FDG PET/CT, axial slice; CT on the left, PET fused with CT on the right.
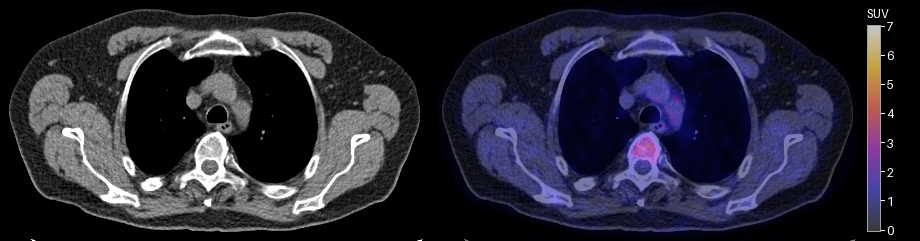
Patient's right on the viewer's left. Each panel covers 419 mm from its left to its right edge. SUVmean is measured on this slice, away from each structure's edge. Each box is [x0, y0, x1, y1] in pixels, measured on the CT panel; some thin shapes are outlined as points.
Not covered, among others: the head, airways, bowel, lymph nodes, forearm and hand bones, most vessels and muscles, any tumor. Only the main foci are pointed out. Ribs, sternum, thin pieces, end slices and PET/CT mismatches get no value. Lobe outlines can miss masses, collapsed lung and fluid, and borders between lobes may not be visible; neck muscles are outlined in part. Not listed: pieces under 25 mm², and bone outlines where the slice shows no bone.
Thoracic level.
| Structure | Location | Uptake |
|---|---|---|
| left upper lobe | [229, 52, 316, 180] | SUVmean about 0.4 |
| right upper lobe | [126, 51, 211, 174] | SUVmean about 0.4 |
| left deep back muscles | [214, 186, 247, 205] | SUVmean about 0.5 |
| right deep back muscles | [172, 183, 204, 205] | SUVmean about 0.8 |
| left scapula | outline 357,134 367,134 369,138 355,147 352,164 329,186 322,197 323,205 294,212 296,201 317,195 347,167 351,160 351,139 | SUVmean about 1.0 |
| right scapula | outline 65,128 82,131 83,151 89,164 113,185 136,195 137,205 111,202 101,197 108,191 106,184 84,163 79,142 64,135 | SUVmean about 1.1 |
| sternum | [187, 30, 246, 56] | - |
| vertebrae (parts of two levels) | [177, 132, 242, 190] and [205, 198, 210, 205] | SUVmean about 2.4 |
| right ribs | outline 157,43 161,43 162,48 149,54 137,66 131,78 127,99 122,107 123,92 134,64 151,46 and [123, 157, 134, 174] and [143, 178, 162, 190] | - |
| left ribs | [274, 41, 315, 97] and [305, 155, 318, 179] and [227, 157, 236, 167] and [262, 186, 293, 197] | - |